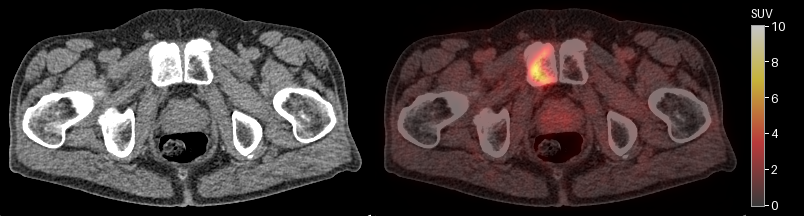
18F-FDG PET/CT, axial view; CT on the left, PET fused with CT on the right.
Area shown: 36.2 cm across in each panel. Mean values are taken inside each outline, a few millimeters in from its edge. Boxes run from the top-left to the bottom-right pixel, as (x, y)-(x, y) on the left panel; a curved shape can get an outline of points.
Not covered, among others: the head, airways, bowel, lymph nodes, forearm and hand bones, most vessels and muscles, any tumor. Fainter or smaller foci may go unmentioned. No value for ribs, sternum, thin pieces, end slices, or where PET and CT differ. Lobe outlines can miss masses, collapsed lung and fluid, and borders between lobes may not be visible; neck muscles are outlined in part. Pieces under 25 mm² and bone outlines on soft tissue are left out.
Pelvic level.
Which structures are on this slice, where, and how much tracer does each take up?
Left femoral artery: (251, 49)-(258, 57). Right femoral artery at (99, 51)-(107, 60). The right femoral vein is at (110, 52)-(117, 56). Left gluteus maximus (201, 138)-(344, 196): mean SUV 0.7. Right gluteus maximus, (21, 144)-(167, 196), mean SUV 0.6. Left iliopsoas muscle (264, 61)-(290, 83): mean SUV 0.9. Right iliopsoas muscle, (67, 60)-(95, 83), mean SUV 1.1. Left pubis, (185, 40)-(212, 85), mean SUV 0.9. Left ischium, (231, 111)-(261, 157), mean SUV 0.6. Right ischium, (101, 109)-(133, 157), mean SUV 0.7. The right pubis is at (150, 43)-(181, 86), overlapped by the focus. Left femur, (273, 87)-(335, 142), mean SUV 0.4. Right femur, (22, 90)-(92, 148), mean SUV 0.4.
Focal uptake over the right pubis, at (154, 50)-(176, 84): SUV up to 7.4 here.